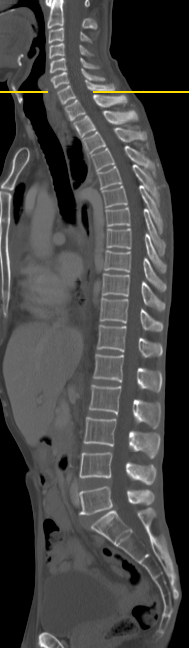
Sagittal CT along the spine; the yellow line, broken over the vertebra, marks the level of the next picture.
The line crosses the C7 vertebral body.
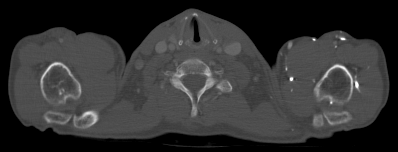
CT, axial slice, bone window.
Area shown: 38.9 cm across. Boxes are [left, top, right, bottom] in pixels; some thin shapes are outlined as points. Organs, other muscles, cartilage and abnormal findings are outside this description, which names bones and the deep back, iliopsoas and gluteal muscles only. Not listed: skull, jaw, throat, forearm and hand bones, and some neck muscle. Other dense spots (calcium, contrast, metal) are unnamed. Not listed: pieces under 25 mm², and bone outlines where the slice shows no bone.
C7 vertebra at outline 188,59 198,59 210,70 209,77 204,73 188,73 173,78 192,93 192,101 184,90 171,83 171,76 164,73 175,73 177,65 and [197, 79, 213, 101] and [191, 104, 196, 115] and [214, 70, 223, 73]. Part of T1 at [216, 79, 232, 92]. The left clavicle is at [312, 115, 323, 126]. Right clavicle at [73, 110, 99, 127]. The left humerus is at [314, 63, 358, 108]. Right humerus at [40, 61, 81, 107]. The left scapula is at [322, 108, 351, 124]. Right scapula: [44, 108, 69, 124]. Left deep back muscles at [202, 99, 224, 121]. The right deep back muscles are at [162, 93, 187, 118].